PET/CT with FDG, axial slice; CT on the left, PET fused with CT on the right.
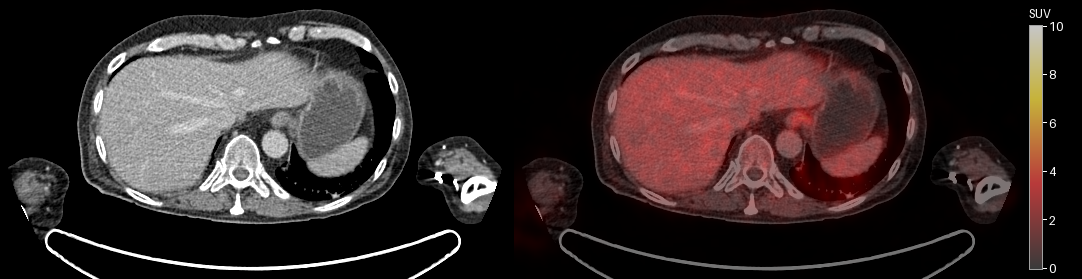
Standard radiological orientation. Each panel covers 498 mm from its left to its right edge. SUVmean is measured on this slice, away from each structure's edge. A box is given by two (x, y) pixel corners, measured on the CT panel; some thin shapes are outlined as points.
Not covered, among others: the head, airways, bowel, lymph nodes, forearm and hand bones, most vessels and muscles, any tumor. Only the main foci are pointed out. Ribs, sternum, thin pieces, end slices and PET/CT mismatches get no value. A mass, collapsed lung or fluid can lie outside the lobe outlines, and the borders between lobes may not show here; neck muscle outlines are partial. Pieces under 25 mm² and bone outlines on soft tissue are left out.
Level of the lung bases and upper abdomen.
Structures:
- Liver: (100, 51)-(315, 192); SUVmean 2.4
- Left lower lobe: outline (380, 68) (389, 84) (395, 112) (389, 146) (372, 174) (353, 191) (327, 200) (307, 200) (288, 192) (277, 178) (276, 170) (290, 163) (293, 148) (304, 169) (314, 178) (329, 181) (352, 175) (362, 166) (377, 137) (376, 108) (367, 76); SUVmean 1.2, below the liver
- Left upper lobe: (357, 48)-(381, 69)
- Spleen: (308, 136)-(369, 177); SUVmean 2.2, similar to the liver
- Stomach: (291, 73)-(366, 160); SUVmean 0.8; in or next to it: peak SUV 4.0 in this picture
- Aorta: (262, 130)-(287, 157); SUVmean 1.6, below the liver
- Inferior vena cava: (210, 110)-(236, 129); SUVmean 2.1, similar to the liver
- Left deep back muscles: (243, 192)-(296, 214); SUVmean 1.2
- Right deep back muscles: (188, 190)-(232, 209); SUVmean 0.9
- Left humerus: (461, 176)-(495, 203); SUVmean 0.2
- Vertebrae (parts of two levels): (211, 135)-(269, 197) and (231, 195)-(242, 214); SUVmean 1.8
- Right ribs: (150, 41)-(162, 50) and (108, 53)-(125, 70) and (94, 90)-(102, 110) and (96, 136)-(104, 160) and (199, 162)-(221, 191) and (125, 188)-(153, 203)
- Left ribs: (388, 73)-(396, 92) and (393, 118)-(399, 137) and (374, 159)-(386, 178) and (260, 168)-(289, 198) and (323, 196)-(350, 211)